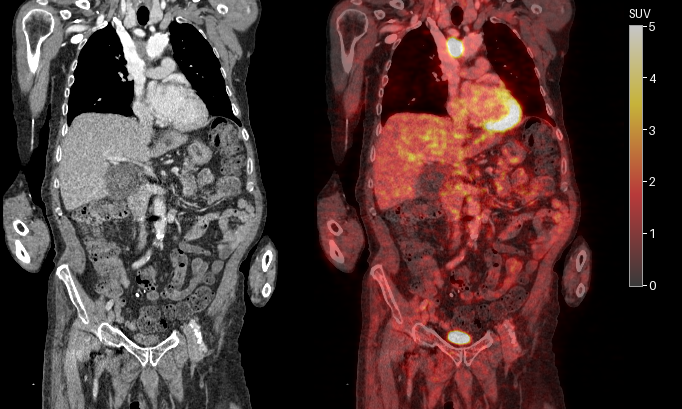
FDG PET/CT, coronal reformat; CT on the left, PET fused with CT on the right.
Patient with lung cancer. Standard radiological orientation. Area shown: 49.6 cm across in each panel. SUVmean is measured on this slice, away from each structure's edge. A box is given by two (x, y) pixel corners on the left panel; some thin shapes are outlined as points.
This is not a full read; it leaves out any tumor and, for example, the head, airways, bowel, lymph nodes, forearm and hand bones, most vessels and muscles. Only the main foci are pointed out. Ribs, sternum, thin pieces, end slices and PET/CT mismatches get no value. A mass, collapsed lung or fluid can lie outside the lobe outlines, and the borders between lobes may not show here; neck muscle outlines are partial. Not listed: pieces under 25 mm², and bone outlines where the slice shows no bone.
The plane lies in the middle of the trunk.
| Structure | Location | Uptake |
|---|---|---|
| urinary bladder | (134, 333)-(158, 344) | peak above SUV 5, the top of the scale |
| gallbladder | (104, 169)-(116, 192) | - |
| liver | (59, 112)-(186, 210) | SUVmean 2.0 |
| right lower lobe | (68, 57)-(131, 123) | SUVmean 0.5, well below the liver |
| right middle lobe | (107, 65)-(132, 100) | - |
| left upper lobe | (169, 22)-(240, 124) | SUVmean 0.6, well below the liver |
| right upper lobe | (79, 23)-(126, 71) | SUVmean 0.5, well below the liver |
| pancreas | (182, 159)-(196, 172) | SUVmean 1.8, similar to the liver |
| stomach | (188, 140)-(211, 163) | SUVmean 1.4, below the liver |
| left thyroid lobe | (148, 0)-(161, 23) | SUVmean 1.2, below the liver |
| right thyroid lobe | (124, 0)-(135, 27) | SUVmean 1.4, below the liver |
| myocardium | outline (185, 89) (193, 89) (201, 97) (207, 109) (207, 116) (205, 122) (197, 128) (178, 130) (169, 126) (166, 121) (176, 124) (188, 124) (195, 121) (199, 116) (197, 104) (185, 93) | SUVmean 4.9, well above the liver |
| left atrium | (147, 84)-(183, 117) | SUVmean 2.2, similar to the liver |
| right atrium | (133, 97)-(153, 120) | SUVmean 2.3, above the liver |
| left ventricle | (167, 94)-(198, 123) | SUVmean 2.9, above the liver |
| aorta | (153, 196)-(165, 244) and (146, 33)-(167, 57) | SUVmean 1.6, below the liver |
| left external iliac or femoral artery | outline (192, 318) (199, 327) (203, 344) (205, 345) (205, 351) (200, 349) (196, 335) (190, 326) (190, 320) | - |
| right iliac artery | outline (148, 250) (150, 251) (150, 253) (144, 263) (137, 267) (132, 267) (132, 264) (135, 261) (139, 260) (142, 256) (144, 256) and (106, 300)-(111, 309) | - |
| left external iliac or femoral vein | (182, 323)-(197, 353) | SUVmean 1.5, below the liver |
| right external iliac vein | (108, 309)-(114, 322) | - |
| inferior vena cava | (134, 185)-(148, 248) and (139, 119)-(152, 133) | SUVmean 1.8, similar to the liver |
| portal and splenic vein | outline (118, 155) (125, 156) (131, 160) (144, 164) (151, 168) (152, 172) (147, 172) (142, 165) (134, 163) (131, 160) (110, 161) (105, 158) (106, 156) and (171, 166)-(178, 172) | - |
| pulmonary artery | (145, 57)-(174, 77) | SUVmean 1.5, below the liver |
| right gluteus minimus | (60, 284)-(69, 315) | - |
| right iliopsoas | (76, 284)-(104, 329) and (76, 338)-(91, 359) | SUVmean 1.1 |
| left pubic bone | (149, 331)-(178, 365) | SUVmean 1.3 |
| right hip bone | outline (102, 322) (106, 322) (121, 331) (137, 346) (146, 348) (147, 355) (144, 365) (123, 345) (109, 345) (100, 341) (96, 331) | SUVmean 1.3 |
| right ilium | outline (62, 264) (67, 265) (69, 275) (88, 320) (86, 323) (82, 321) (77, 312) (77, 307) (70, 299) (67, 286) (56, 272) (57, 268) | SUVmean 1.4 |
| right clavicle | (76, 0)-(88, 8) | - |
| right humerus | (23, 7)-(53, 72) | SUVmean 0.5 |
| left scapula | (217, 3)-(226, 12) | - |
| right scapula | (60, 9)-(70, 18) and (38, 0)-(46, 7) | - |
| right ribs | (95, 21)-(106, 28) and (78, 39)-(85, 48) and (71, 60)-(76, 69) and (68, 76)-(73, 85) and (65, 89)-(69, 96) and (63, 104)-(67, 113) and (62, 124)-(66, 134) and (56, 147)-(60, 160) and (54, 178)-(58, 186) | - |
| left ribs | (176, 17)-(187, 22) and (199, 30)-(205, 38) and (213, 48)-(217, 57) and (220, 68)-(224, 77) and (225, 86)-(230, 95) and (232, 104)-(236, 114) and (242, 129)-(247, 139) and (247, 158)-(251, 172) | - |
A focus of increased uptake lies in the chest, near the midline, next to the aorta, at (132, 36)-(148, 57); peak above SUV 5, the top of the scale.